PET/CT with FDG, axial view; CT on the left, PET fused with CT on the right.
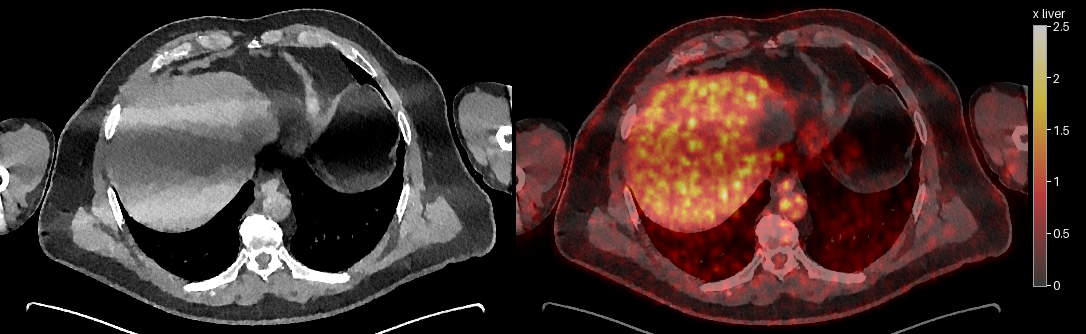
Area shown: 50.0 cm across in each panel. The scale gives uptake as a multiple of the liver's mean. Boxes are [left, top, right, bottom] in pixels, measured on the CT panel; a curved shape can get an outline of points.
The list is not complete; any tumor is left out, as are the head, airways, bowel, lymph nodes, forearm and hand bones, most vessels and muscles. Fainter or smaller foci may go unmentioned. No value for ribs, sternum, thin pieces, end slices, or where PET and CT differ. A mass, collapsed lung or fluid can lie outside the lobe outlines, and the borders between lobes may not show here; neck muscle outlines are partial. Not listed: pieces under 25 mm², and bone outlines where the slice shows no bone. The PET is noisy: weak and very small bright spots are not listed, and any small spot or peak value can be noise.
Level of the lung bases and upper abdomen.
[{"structure": "liver", "location": "[120, 71, 278, 146] and [113, 154, 238, 232] and [237, 167, 254, 183]", "uptake": "here 1.2 times the whole liver's mean"}, {"structure": "left lower lobe", "location": "[282, 139, 404, 272]", "uptake": "mean uptake 0.3 times the liver's"}, {"structure": "right lower lobe", "location": "outline 249,180 254,198 237,222 237,253 228,267 200,281 173,275 147,256 136,244 121,213 122,208 133,222 153,233 167,236 191,233 208,225", "uptake": "mean uptake 0.4 times the liver's"}, {"structure": "left upper lobe", "location": "[345, 58, 378, 86]"}, {"structure": "myocardium", "location": "[291, 131, 313, 154]"}, {"structure": "aorta", "location": "[262, 193, 291, 218]", "uptake": "mean uptake 1.2 times the liver's"}, {"structure": "inferior vena cava", "location": "[228, 159, 254, 186]"}, {"structure": "left deep back muscles", "location": "[269, 272, 317, 297]", "uptake": "mean uptake 0.4 times the liver's"}, {"structure": "right deep back muscles", "location": "[218, 274, 260, 299]", "uptake": "mean uptake 0.4 times the liver's"}, {"structure": "left humerus", "location": "[497, 125, 511, 149]", "uptake": "mean uptake 0.4 times the liver's"}, {"structure": "right humerus", "location": "[0, 167, 8, 190]"}, {"structure": "sternum", "location": "[249, 40, 259, 47]"}, {"structure": "vertebrae (parts of two levels)", "location": "[241, 217, 281, 267] and [253, 266, 275, 279]"}, {"structure": "right ribs", "location": "[152, 60, 159, 68] and [106, 105, 119, 137] and [107, 188, 122, 227] and outline 242,250 247,258 233,279 207,290 186,290 180,285 200,283 216,277 236,262"}, {"structure": "left ribs", "location": "[348, 48, 376, 76] and [398, 112, 410, 142] and [397, 185, 408, 219] and outline 282,247 294,261 308,269 327,274 353,273 342,282 298,277 281,259 279,251"}]